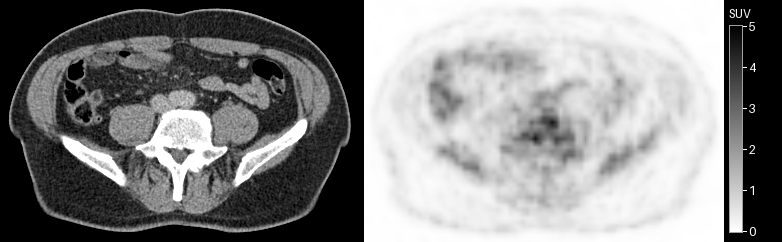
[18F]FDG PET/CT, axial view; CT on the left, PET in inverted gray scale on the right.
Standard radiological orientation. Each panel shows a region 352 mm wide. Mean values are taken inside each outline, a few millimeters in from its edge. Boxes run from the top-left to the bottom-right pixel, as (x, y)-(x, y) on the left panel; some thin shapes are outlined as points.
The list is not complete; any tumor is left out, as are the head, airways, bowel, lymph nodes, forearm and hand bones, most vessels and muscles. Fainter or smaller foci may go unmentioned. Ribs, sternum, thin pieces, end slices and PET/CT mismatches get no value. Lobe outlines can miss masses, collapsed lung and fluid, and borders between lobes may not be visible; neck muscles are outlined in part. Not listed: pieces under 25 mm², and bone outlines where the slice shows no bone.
Level of the iliac crests.
| Structure | Location | Uptake |
|---|---|---|
| left common iliac artery | (182, 93)-(195, 106) | - |
| right common iliac artery | (169, 90)-(182, 103) | - |
| IVC | (151, 95)-(170, 111) | mean SUV 1.1 |
| left paraspinal muscles | (185, 173)-(225, 211) | mean SUV 1.0 |
| right paraspinal muscles | (131, 164)-(171, 209) | mean SUV 0.9 |
| left gluteus medius | (263, 152)-(292, 171) | - |
| left psoas muscle | (212, 106)-(255, 142) | mean SUV 1.1 |
| right psoas muscle | (109, 106)-(155, 142) | mean SUV 1.0 |
| right iliacus muscle | (82, 138)-(104, 149) | - |
| left iliac bone | outline (302, 118) (307, 121) (307, 126) (301, 137) (234, 185) (237, 169) (246, 153) (273, 143) | mean SUV 1.9 |
| right iliac bone | outline (60, 135) (78, 141) (94, 152) (111, 156) (124, 173) (124, 185) (69, 151) | mean SUV 1.9 |
| vertebra | outline (180, 110) (204, 113) (210, 124) (211, 145) (225, 147) (225, 151) (201, 166) (192, 163) (187, 167) (182, 179) (181, 199) (177, 200) (174, 199) (171, 170) (156, 155) (145, 154) (137, 146) (151, 140) (163, 116) | mean SUV 2.7 |